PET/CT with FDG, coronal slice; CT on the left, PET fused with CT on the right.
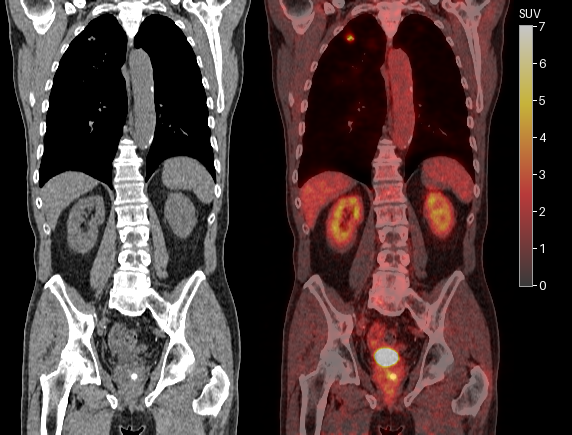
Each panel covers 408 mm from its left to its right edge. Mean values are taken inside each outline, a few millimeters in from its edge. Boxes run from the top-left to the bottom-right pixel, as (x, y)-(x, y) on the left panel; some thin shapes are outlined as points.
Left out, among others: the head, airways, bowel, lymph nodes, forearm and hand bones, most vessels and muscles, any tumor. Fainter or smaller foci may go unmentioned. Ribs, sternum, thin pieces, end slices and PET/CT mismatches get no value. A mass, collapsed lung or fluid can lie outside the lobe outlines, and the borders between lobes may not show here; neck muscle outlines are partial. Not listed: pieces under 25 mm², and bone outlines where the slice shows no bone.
The plane lies in the back part of the trunk.
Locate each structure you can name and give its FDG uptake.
Left kidney, (163, 193)-(196, 237), SUVmean about 3.3. Right kidney, (67, 195)-(104, 252), SUVmean about 3.0. The liver is at (42, 171)-(97, 230), SUVmean about 2.2. The left lower lobe is at (146, 81)-(215, 179), SUVmean about 0.4. Right lower lobe (39, 73)-(126, 186): SUVmean about 0.4. Right middle lobe: (48, 101)-(67, 110). Left upper lobe (134, 15)-(203, 91): SUVmean about 0.4. Right upper lobe, (50, 15)-(126, 102), SUVmean about 0.5. Spleen (161, 156)-(213, 203): SUVmean about 1.7. The aorta is at (130, 51)-(156, 149), SUVmean about 1.8. Left gluteus medius, (191, 281)-(228, 365), SUVmean about 0.9. Right gluteus medius (28, 291)-(56, 374): SUVmean about 0.8. Left gluteus minimus: outline (188, 330) (196, 344) (206, 356) (206, 363) (202, 363) (199, 356) (191, 348) (190, 341) (188, 340). The right gluteus minimus is at (43, 306)-(68, 368), SUVmean about 0.9. Left psoas (149, 206)-(166, 275): SUVmean about 0.8. Left iliacus: (172, 285)-(180, 297). Right psoas (92, 210)-(115, 290): SUVmean about 0.7. Right iliacus (70, 291)-(90, 312): SUVmean about 0.8. Left ilium, acetabulum and ischium outline (196, 270) (201, 270) (204, 278) (201, 279) (187, 306) (183, 326) (183, 336) (187, 346) (192, 351) (193, 361) (186, 367) (182, 380) (165, 385) (152, 399) (149, 406) (146, 406) (144, 399) (147, 394) (157, 387) (164, 356) (171, 338) (164, 329) (169, 307) (179, 299) (188, 279): SUVmean about 0.7. Right ilium and acetabulum, outline (55, 274) (61, 277) (64, 291) (75, 308) (84, 315) (91, 315) (93, 327) (91, 328) (89, 344) (96, 362) (99, 383) (83, 381) (83, 367) (75, 359) (64, 359) (62, 357) (62, 351) (67, 344) (69, 336) (68, 321) (59, 300) (50, 290) (50, 287) (45, 286) (46, 281), SUVmean about 0.7. Right inferior pubic (ischiopubic) ramus and ischium at (106, 394)-(116, 408). Sacrum (109, 289)-(169, 327): SUVmean about 1.3. Left clavicle: (171, 0)-(180, 3). The right clavicle is at (73, 0)-(84, 8), SUVmean about 0.7. Left femur (193, 366)-(228, 415) and (183, 364)-(193, 374): SUVmean about 0.5. Right femur (40, 358)-(85, 434): SUVmean about 0.5. The left humerus is at (204, 0)-(230, 12), SUVmean about 0.6. Right humerus, (20, 0)-(53, 21), SUVmean about 0.5. The left scapula is at outline (182, 0) (191, 0) (193, 4) (197, 4) (202, 0) (209, 9) (220, 13) (217, 35) (219, 37) (220, 81) (223, 94) (223, 108) (221, 111) (218, 111) (216, 106) (218, 82) (206, 30) (198, 17) (183, 6), SUVmean about 0.9. Right scapula (33, 11)-(54, 35) and (65, 4)-(74, 14) and (29, 92)-(34, 104): SUVmean about 1.1. The vertebrae (parts of 11 levels) are at (142, 0)-(147, 3) and (118, 2)-(141, 18) and (121, 19)-(138, 31) and (127, 32)-(135, 36) and (123, 139)-(131, 141) and (115, 146)-(141, 160) and (114, 163)-(141, 181) and (114, 182)-(146, 203) and (115, 204)-(148, 226) and (119, 227)-(148, 246) and (118, 249)-(149, 271) and (111, 272)-(149, 291), SUVmean about 1.6. The right ribs are at (92, 4)-(114, 14) and (75, 28)-(82, 35) and (61, 45)-(67, 51) and (51, 62)-(56, 70) and (45, 81)-(51, 91) and (42, 101)-(47, 111) and (40, 122)-(44, 134) and (37, 144)-(42, 158) and (33, 171)-(38, 181) and (36, 197)-(41, 207) and (43, 225)-(49, 231). Left ribs at (149, 2)-(165, 10) and (176, 21)-(184, 29) and (188, 37)-(193, 46) and (196, 56)-(201, 66) and (202, 79)-(208, 89) and (207, 97)-(212, 108) and (207, 116)-(213, 128) and (210, 137)-(217, 151) and (214, 159)-(219, 171) and (215, 184)-(220, 196) and (209, 214)-(214, 222).
On PET there is increased uptake at (170, 197)-(175, 203) and (174, 210)-(183, 215), in or next to the left kidney (brightest of these: peak SUV 4.7 in this picture). Increased uptake in or close to the right kidney lies at (73, 221)-(78, 231), (76, 206)-(82, 216) and (94, 208)-(98, 216); brightest of these: peak SUV 4.6 in this picture.
There is a focus of increased uptake in the right lung field, in or next to the right upper lobe (peak SUV 5.2 in this picture), at (87, 34)-(93, 40).
Further areas of uptake in the abdomen or pelvis: (114, 347)-(139, 366); peak over SUV 7, where the scale ends.